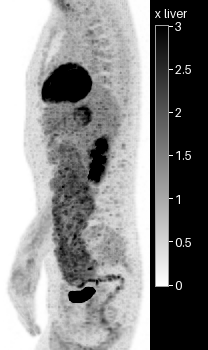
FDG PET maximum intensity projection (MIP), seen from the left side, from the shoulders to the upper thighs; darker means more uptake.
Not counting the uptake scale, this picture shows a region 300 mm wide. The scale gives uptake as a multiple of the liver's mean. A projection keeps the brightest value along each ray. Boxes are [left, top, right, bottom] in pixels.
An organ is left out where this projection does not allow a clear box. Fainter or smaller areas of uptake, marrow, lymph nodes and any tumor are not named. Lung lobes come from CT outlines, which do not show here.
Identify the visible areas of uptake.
Heart, [37, 53, 98, 109], peak above the display maximum of 3 x liver. Stomach with its contents, [38, 94, 98, 156], peak above the display maximum of 3 x liver. The bladder is at [64, 277, 97, 305], peak above the display maximum of 3 x liver. Kidney region [77, 129, 113, 194]: peak above the display maximum of 3 x liver.
A focus of increased uptake lies at the level of the lower neck or upper chest, at [60, 0, 67, 12]; up to 2.0 x liver. Focal uptake at the level of the lower neck, at [56, 0, 62, 9]: up to 1.9 x liver. A focus of increased uptake lies at the level of the lower neck or upper chest, at [67, 6, 75, 12]; up to 1.9 x liver. Focal uptake at the level of the chest, at [86, 29, 94, 36]: up to 1.9 x liver.
Further increased uptake at [58, 235, 90, 268], [64, 174, 94, 216], [51, 206, 63, 232], [66, 271, 86, 282], [57, 202, 69, 209] and [76, 218, 83, 225] (brightest of these: peak above the display maximum of 3 x liver) lies outside the named organs, though on this projection it may overlap them.